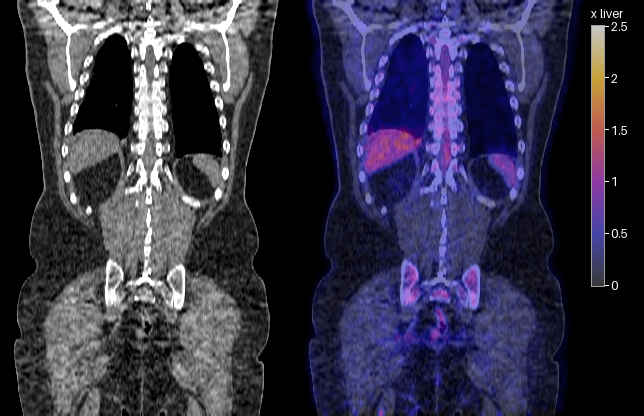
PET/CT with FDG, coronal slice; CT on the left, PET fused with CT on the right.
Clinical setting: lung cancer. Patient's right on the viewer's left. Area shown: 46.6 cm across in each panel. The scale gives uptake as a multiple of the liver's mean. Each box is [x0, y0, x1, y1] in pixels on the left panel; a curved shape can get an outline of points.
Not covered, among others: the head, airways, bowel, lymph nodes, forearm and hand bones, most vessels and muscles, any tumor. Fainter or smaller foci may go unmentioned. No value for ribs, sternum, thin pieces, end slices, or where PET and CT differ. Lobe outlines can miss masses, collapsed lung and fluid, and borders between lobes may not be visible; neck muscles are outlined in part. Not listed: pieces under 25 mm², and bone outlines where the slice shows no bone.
The plane lies in the back part of the trunk.
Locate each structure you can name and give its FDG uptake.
[{"structure": "liver", "location": "[70, 131, 117, 174]", "uptake": "mean uptake on this slice 1.1 times the whole liver's mean"}, {"structure": "left lower lobe", "location": "[170, 44, 220, 155]", "uptake": "mean uptake 0.2 times the liver's"}, {"structure": "right lower lobe", "location": "[74, 34, 132, 137]", "uptake": "mean uptake 0.4 times the liver's"}, {"structure": "spleen", "location": "[194, 153, 220, 184]", "uptake": "mean uptake 0.8 times the liver's"}, {"structure": "left deep back muscles", "location": "[152, 191, 192, 281] and [152, 0, 170, 33]", "uptake": "mean uptake 0.3 times the liver's"}, {"structure": "right deep back muscles", "location": "[103, 194, 145, 277] and [126, 0, 146, 33]", "uptake": "mean uptake 0.3 times the liver's"}, {"structure": "left gluteus maximus", "location": "[177, 275, 239, 415]", "uptake": "mean uptake 0.2 times the liver's"}, {"structure": "right gluteus maximus", "location": "[45, 272, 103, 412]", "uptake": "mean uptake 0.3 times the liver's"}, {"structure": "left ilium", "location": "[167, 266, 184, 309]", "uptake": "mean uptake 0.8 times the liver's"}, {"structure": "right ilium", "location": "[105, 260, 122, 302]", "uptake": "mean uptake 0.8 times the liver's"}, {"structure": "sacrum", "location": "outline 149,269 147,277 150,278 150,281 162,282 167,290 173,294 172,306 168,306 161,291 152,287 149,281 141,281 136,287 126,290 124,296 114,302 114,294 118,288 124,288 127,282 138,282 139,278 142,277 142,272 148,272 and [135, 291, 154, 302]", "uptake": "mean uptake 0.8 times the liver's"}, {"structure": "left scapula", "location": "outline 232,0 242,0 242,2 237,3 231,24 225,31 225,40 228,47 229,80 228,90 224,90 227,77 226,47 220,31 196,30 196,28 197,25 218,25 219,22 223,22 229,9 232,8", "uptake": "mean uptake 0.3 times the liver's"}, {"structure": "right scapula", "location": "outline 39,0 58,0 55,8 60,13 61,18 69,22 70,25 96,25 97,22 103,22 101,27 94,27 93,30 74,30 70,34 68,47 69,71 74,81 73,90 70,87 68,77 67,34 59,27 52,13 40,5", "uptake": "mean uptake 0.5 times the liver's"}, {"structure": "vertebrae (parts of 17 levels)", "location": "[146, 3, 150, 8] and [147, 19, 152, 24] and [129, 22, 134, 27] and [144, 28, 154, 37] and [133, 34, 169, 49] and [140, 47, 144, 58] and [155, 50, 160, 58] and [139, 66, 146, 80] and [154, 66, 158, 77] and [139, 81, 147, 96] and [152, 81, 160, 96] and [139, 97, 161, 112] and [139, 109, 162, 124] and [139, 125, 149, 140] and [153, 125, 161, 140] and [137, 144, 144, 152] and [156, 144, 161, 155] and [136, 160, 146, 184] and [150, 160, 162, 184] and [125, 178, 141, 193] and [157, 178, 160, 190] and [146, 188, 151, 202] and [147, 210, 150, 224] and [145, 228, 151, 243] and [144, 247, 149, 255] and [144, 260, 146, 265]", "uptake": "mean uptake 0.8 times the liver's"}, {"structure": "right ribs", "location": "outline 119,22 125,22 126,27 123,27 122,30 112,30 111,33 107,34 107,37 103,37 99,43 95,44 95,46 95,41 96,38 99,37 99,34 105,34 106,31 111,31 112,28 117,27 and [125, 34, 132, 43] and [131, 47, 138, 55] and [84, 56, 91, 68] and [134, 63, 139, 71] and [80, 75, 87, 83] and [135, 78, 138, 87] and [75, 91, 83, 99] and [136, 94, 138, 99] and [70, 106, 77, 115] and [135, 106, 138, 115] and [134, 122, 138, 130] and [65, 125, 70, 133] and [131, 144, 135, 152] and [62, 147, 66, 155] and [128, 166, 132, 174] and [65, 172, 69, 180] and [70, 194, 74, 202] and [86, 206, 90, 215]"}, {"structure": "left ribs", "location": "[171, 34, 182, 43] and [196, 44, 208, 55] and [163, 50, 171, 58] and [205, 63, 213, 74] and [160, 66, 166, 71] and [160, 78, 164, 87] and [211, 81, 218, 90] and [161, 91, 164, 99] and [216, 97, 222, 108] and [161, 106, 165, 115] and [220, 116, 225, 127] and [163, 122, 167, 130] and [224, 141, 228, 152] and [163, 144, 168, 152] and [164, 166, 170, 177] and [223, 169, 228, 177] and [216, 188, 220, 199] and [183, 197, 199, 205]"}]